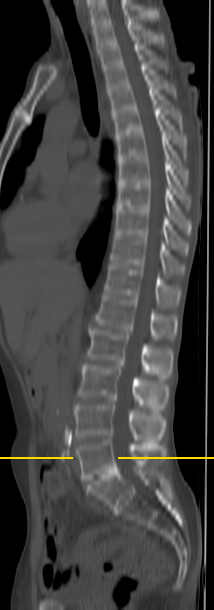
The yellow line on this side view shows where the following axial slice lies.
The line runs through the body of L5.
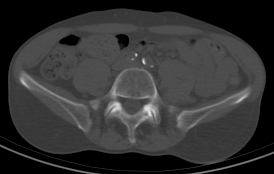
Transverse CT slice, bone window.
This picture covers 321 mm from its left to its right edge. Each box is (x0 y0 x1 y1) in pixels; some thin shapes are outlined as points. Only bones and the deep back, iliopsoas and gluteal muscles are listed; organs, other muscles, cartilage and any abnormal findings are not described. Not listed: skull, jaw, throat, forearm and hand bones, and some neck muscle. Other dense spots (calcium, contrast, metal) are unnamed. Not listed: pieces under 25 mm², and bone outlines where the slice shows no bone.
| Structure | Location |
|---|---|
| L5 | (104 68 162 142) |
| left iliac bone | outline 247,88 250,91 241,101 211,112 186,131 178,127 177,119 183,111 210,106 |
| right iliac bone | outline 21,72 51,92 84,105 90,120 89,129 83,131 56,101 22,84 19,79 |
| sacrum | (90 100 98 108) |
| left paraspinal muscles | (139 125 178 149) |
| right paraspinal muscles | (91 116 126 147) |
| right gluteus medius | outline 35,93 57,103 69,115 71,121 66,122 61,119 46,107 35,96 |
| left psoas muscle | (159 61 191 100) |
| right psoas muscle | (73 59 109 92) |
| right iliacus muscle | (44 83 72 98) |